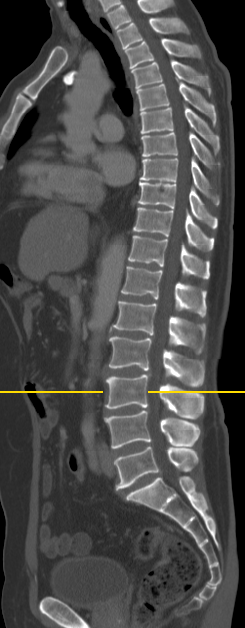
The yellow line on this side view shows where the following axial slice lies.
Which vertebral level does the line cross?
The slice is at L3.
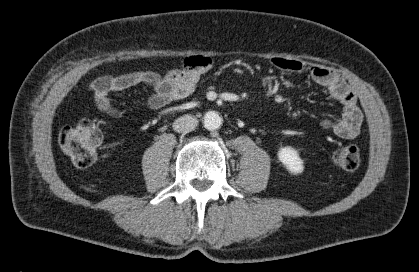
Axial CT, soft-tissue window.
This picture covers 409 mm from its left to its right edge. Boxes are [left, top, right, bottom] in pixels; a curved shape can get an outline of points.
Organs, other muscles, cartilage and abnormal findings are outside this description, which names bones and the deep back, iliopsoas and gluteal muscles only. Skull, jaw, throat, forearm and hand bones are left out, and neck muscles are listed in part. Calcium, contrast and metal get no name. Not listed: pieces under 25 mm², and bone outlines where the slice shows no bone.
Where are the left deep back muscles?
At [207, 201, 276, 245].
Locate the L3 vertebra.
Outline 192,141 210,141 220,147 225,161 223,179 236,192 227,194 226,199 220,193 216,199 209,197 203,206 200,228 197,201 193,196 182,200 167,196 159,202 151,202 175,182 178,154.
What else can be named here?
Right psoas: [144, 135, 173, 188]
Right deep back muscles: [121, 201, 196, 242]
Left psoas: [234, 138, 268, 191]